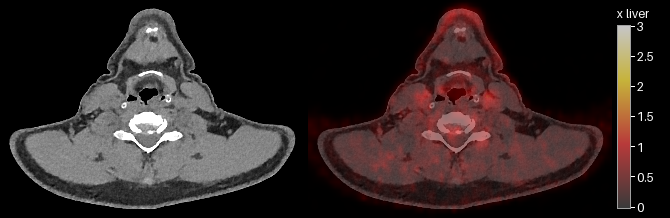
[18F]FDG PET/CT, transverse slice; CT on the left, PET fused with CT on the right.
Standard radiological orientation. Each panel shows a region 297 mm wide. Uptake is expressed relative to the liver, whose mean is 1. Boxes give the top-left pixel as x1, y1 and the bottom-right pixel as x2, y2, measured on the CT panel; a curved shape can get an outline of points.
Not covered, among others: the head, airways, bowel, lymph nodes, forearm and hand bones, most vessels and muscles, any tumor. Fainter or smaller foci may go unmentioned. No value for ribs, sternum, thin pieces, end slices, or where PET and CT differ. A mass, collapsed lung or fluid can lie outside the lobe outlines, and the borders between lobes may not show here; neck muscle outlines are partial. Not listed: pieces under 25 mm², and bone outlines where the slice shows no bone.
Lower neck.
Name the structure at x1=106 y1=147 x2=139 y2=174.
Right paraspinal muscles (part), about 0.4 x liver.
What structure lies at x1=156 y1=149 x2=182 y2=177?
Left paraspinal muscles (part), about 0.4 x liver.
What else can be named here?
Cervical vertebrae (parts of two levels): x1=135 y1=111 x2=160 y2=119 and outline 130,120 145,131 132,134 143,148 152,148 163,136 150,131 163,120 167,132 182,132 185,137 161,143 147,157 134,143 112,136 114,131 128,132